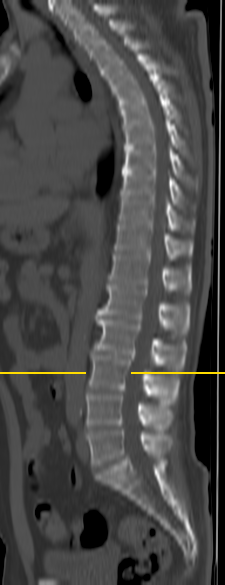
The yellow line on this side view shows where the following axial slice lies.
The line runs through the body of L3.
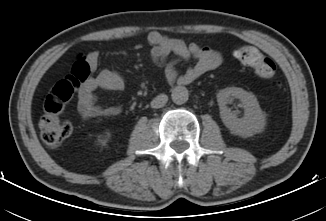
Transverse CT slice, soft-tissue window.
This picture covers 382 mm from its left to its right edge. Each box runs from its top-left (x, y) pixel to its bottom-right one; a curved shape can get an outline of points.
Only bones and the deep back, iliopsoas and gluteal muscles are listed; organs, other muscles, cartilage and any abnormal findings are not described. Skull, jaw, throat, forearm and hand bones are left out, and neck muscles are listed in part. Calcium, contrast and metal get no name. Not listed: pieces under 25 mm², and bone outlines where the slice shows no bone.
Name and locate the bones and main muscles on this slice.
[{"structure": "L3 vertebra", "location": "outline (173, 110) (185, 110) (195, 117) (199, 130) (197, 143) (201, 148) (221, 152) (204, 153) (197, 164) (193, 163) (188, 153) (184, 153) (179, 161) (171, 153) (165, 162) (161, 162) (153, 154) (136, 153) (153, 149) (160, 144) (160, 123) (165, 114)"}, {"structure": "left deep back muscles", "location": "(186, 156) to (250, 193)"}, {"structure": "right deep back muscles", "location": "(111, 160) to (175, 197)"}, {"structure": "left psoas", "location": "(202, 116) to (222, 147)"}, {"structure": "right psoas", "location": "(130, 119) to (153, 150)"}]